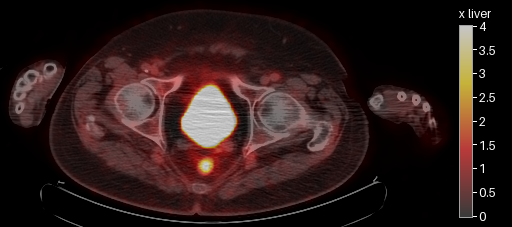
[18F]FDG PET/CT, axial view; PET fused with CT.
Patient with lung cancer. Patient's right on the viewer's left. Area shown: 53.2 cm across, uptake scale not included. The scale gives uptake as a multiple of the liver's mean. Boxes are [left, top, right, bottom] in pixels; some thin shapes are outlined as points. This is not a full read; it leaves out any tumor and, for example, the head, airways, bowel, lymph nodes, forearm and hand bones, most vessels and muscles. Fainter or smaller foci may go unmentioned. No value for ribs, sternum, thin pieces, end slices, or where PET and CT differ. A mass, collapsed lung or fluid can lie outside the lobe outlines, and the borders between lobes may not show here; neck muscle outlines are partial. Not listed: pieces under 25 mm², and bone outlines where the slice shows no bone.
Pelvis.
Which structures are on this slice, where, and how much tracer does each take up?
Anatomy and uptake:
- Bladder: [181, 81, 232, 140]; peak above the display maximum of 4 x liver
- Left external iliac or femoral artery: [270, 73, 279, 81]
- Right external iliac or femoral artery: [141, 64, 149, 71]
- Left external iliac or femoral vein: [260, 75, 269, 84]
- Right external iliac or femoral vein: [150, 66, 158, 74]
- Left gluteus maximus: [220, 153, 324, 197]; about 0.4 x liver
- Right gluteus maximus: outline 84,137 130,149 169,173 179,184 178,190 164,190 114,168 86,147; about 0.4 x liver
- Right gluteus medius: [74, 91, 90, 130]; about 0.4 x liver
- Right gluteus minimus: outline 96,90 99,92 97,107 100,113 105,119 118,126 119,129 112,129 97,122 91,115
- Left iliopsoas muscle: [283, 78, 306, 96]; about 0.3 x liver
- Right iliopsoas muscle: [113, 63, 138, 79]; about 0.5 x liver
- Left pelvic bone around the acetabulum: outline 232,76 245,84 272,90 263,101 256,103 255,109 265,122 276,130 284,131 286,136 245,154 251,134 250,110 247,101 234,90 230,81; about 0.4 x liver
- Right pelvic bone around the acetabulum: outline 178,76 182,76 179,86 168,93 163,102 160,132 164,144 161,147 130,128 124,121 144,114 151,105 153,97 140,82 142,80 167,80; about 0.7 x liver
- Coccyx or lowest sacrum: [191, 183, 208, 192]
- Left femur: [258, 92, 331, 149]; about 0.2 x liver
- Right femur: [114, 83, 153, 121] and [92, 128, 96, 133]; about 0.3 x liver
Further areas of uptake in the abdomen or pelvis: [199, 158, 212, 172]; peak above the display maximum of 4 x liver.